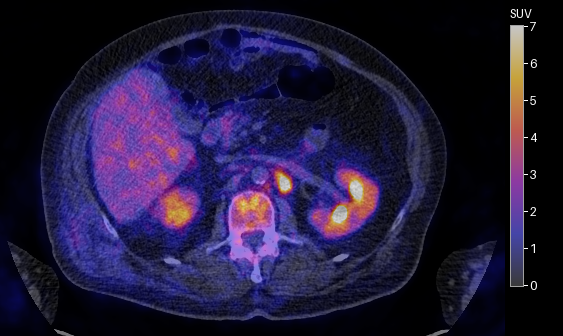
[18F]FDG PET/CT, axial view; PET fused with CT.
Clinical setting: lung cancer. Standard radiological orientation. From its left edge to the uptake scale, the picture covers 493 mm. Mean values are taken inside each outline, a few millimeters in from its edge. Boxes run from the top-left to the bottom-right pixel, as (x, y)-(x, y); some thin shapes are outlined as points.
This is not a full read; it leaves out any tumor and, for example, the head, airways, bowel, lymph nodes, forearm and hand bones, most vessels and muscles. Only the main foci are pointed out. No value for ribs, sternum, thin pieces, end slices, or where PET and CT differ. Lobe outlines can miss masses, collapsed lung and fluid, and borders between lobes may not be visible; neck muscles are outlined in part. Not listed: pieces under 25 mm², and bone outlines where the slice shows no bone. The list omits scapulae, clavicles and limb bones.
The slice passes through the abdomen.
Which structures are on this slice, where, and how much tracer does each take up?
The gallbladder is at (154, 98)-(187, 128), SUVmean 1.8, below the liver. Left kidney, (307, 169)-(378, 237), SUVmean 4.4, above the liver. Right kidney, (153, 187)-(199, 228), SUVmean 4.3, above the liver. Liver (91, 69)-(195, 222): SUVmean 2.5. The pancreas is at (220, 115)-(247, 146), SUVmean 1.7, below the liver. The aorta is at (251, 166)-(269, 183), SUVmean 1.6, below the liver. The inferior vena cava is at (216, 155)-(235, 162). Left deep back muscles (264, 246)-(329, 294): SUVmean 0.6. The right deep back muscles are at (182, 253)-(249, 296), SUVmean 0.7. Left psoas (276, 198)-(295, 229): SUVmean 1.2. The right psoas is at (214, 207)-(224, 235). Vertebrae (parts of two levels), outline (246, 191) (267, 195) (273, 206) (274, 231) (300, 241) (300, 244) (278, 240) (279, 253) (274, 256) (263, 239) (265, 231) (255, 228) (240, 232) (240, 247) (234, 259) (229, 256) (231, 246) (228, 244) (206, 250) (229, 236) (229, 205) (235, 195) and (260, 246)-(270, 256) and (240, 248)-(251, 257) and (251, 260)-(260, 282), SUVmean 3.8. Right ribs: (102, 213)-(116, 234) and (163, 258)-(179, 263). Left ribs at (393, 209)-(403, 228) and (334, 253)-(347, 260).
On PET there is increased uptake at (325, 174)-(373, 230), in or next to the left kidney (peak above SUV 7, the top of the scale). Increased uptake in or close to the right kidney lies at (165, 194)-(190, 225); peak SUV 5.8 in this picture.
There is increased uptake outside the named organs at (275, 171)-(291, 192) (peak above SUV 7, the top of the scale).